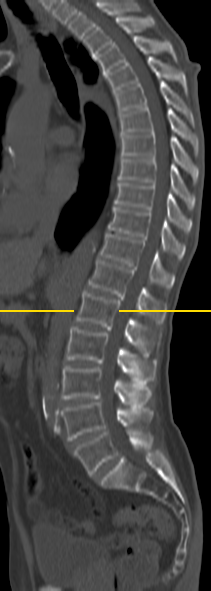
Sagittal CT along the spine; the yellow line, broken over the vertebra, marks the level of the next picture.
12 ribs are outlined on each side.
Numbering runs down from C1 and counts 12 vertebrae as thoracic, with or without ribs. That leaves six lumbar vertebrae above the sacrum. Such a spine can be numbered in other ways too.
The slice is at L2.
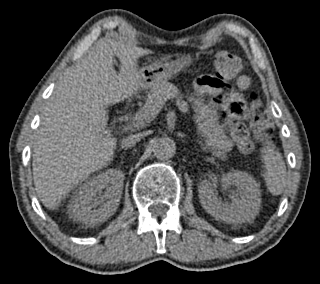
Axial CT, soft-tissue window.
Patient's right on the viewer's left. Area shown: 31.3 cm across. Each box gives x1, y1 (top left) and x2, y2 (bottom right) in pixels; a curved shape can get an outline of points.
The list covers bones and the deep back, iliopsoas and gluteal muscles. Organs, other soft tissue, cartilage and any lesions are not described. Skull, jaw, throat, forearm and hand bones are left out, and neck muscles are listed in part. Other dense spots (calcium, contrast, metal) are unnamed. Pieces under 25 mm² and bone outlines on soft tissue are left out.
| Structure | Location |
|---|---|
| part of L1 | x1=148 y1=218 x2=171 y2=252 |
| L2 vertebra | x1=132 y1=164 x2=181 y2=232 |
| left 8th rib | x1=271 y1=101 x2=281 y2=117 |
| left 9th rib | x1=282 y1=125 x2=288 y2=135 |
| left 10th rib | x1=288 y1=153 x2=295 y2=166 |
| left 11th rib | x1=279 y1=199 x2=287 y2=214 |
| left 12th rib | x1=233 y1=236 x2=253 y2=243 |
| right 8th rib | x1=43 y1=84 x2=53 y2=97 |
| right 9th rib | x1=32 y1=116 x2=39 y2=127 |
| right 10th rib | x1=23 y1=147 x2=28 y2=163 |
| right 11th rib | x1=32 y1=198 x2=44 y2=217 |
| right 12th rib | x1=71 y1=238 x2=95 y2=244 |
| left deep back muscles | x1=168 y1=225 x2=228 y2=258 |
| right deep back muscles | x1=85 y1=230 x2=153 y2=260 |
| left psoas | x1=186 y1=181 x2=191 y2=209 |
| right psoas | x1=123 y1=196 x2=131 y2=215 |